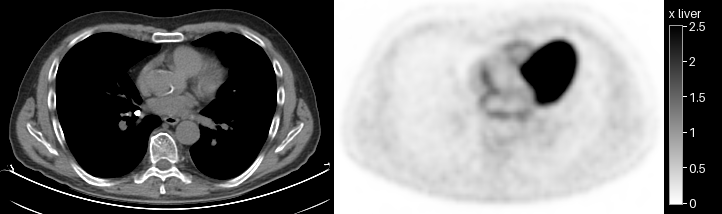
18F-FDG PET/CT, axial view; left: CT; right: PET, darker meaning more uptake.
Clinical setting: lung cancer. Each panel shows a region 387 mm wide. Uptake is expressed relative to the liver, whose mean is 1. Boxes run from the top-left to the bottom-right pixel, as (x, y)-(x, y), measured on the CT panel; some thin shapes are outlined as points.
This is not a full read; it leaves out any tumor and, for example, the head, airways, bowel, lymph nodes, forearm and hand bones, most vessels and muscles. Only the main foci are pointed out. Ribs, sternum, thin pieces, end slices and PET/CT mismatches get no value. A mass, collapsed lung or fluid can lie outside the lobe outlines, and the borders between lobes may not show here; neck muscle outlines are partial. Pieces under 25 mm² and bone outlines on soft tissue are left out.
The slice passes through the chest.
Lower lobe of the left lung, (190, 108)-(273, 179), about 0.3 x liver. Lower lobe of the right lung (59, 105)-(159, 177): about 0.3 x liver. Middle lobe of the right lung (56, 37)-(141, 116): about 0.2 x liver. The upper lobe of the left lung is at (193, 32)-(276, 114), about 0.3 x liver. The upper lobe of the right lung is at (90, 34)-(158, 57). The heart muscle is at (194, 66)-(220, 90), peak above the display maximum of 2.5 x liver. Left atrium (149, 92)-(196, 116): about 0.7 x liver. Right atrium at (137, 64)-(151, 89). Right ventricle (168, 47)-(204, 75): about 1.8 x liver. Aorta, (149, 69)-(176, 91) and (176, 121)-(199, 144), about 0.8 x liver. Left paraspinal muscles, (167, 178)-(201, 193), about 0.3 x liver. Right paraspinal muscles (127, 178)-(158, 194): about 0.4 x liver. Left scapula at (276, 124)-(302, 151). Right scapula: (27, 124)-(56, 154). Sternum at (152, 32)-(183, 42). Vertebrae (parts of two levels), (150, 133)-(177, 163) and (135, 167)-(190, 182) and (160, 186)-(164, 192), about 0.7 x liver. Right ribs: (70, 33)-(88, 45) and (49, 60)-(57, 79) and (48, 92)-(55, 108) and (53, 121)-(64, 145) and outline (74, 166) (91, 177) (108, 181) (112, 184) (95, 185) (90, 183) (78, 174). The left ribs are at (246, 34)-(264, 46) and (273, 61)-(282, 76) and (277, 88)-(283, 104) and (269, 118)-(278, 138) and outline (261, 156) (262, 158) (256, 168) (241, 182) (226, 187) (219, 185) (225, 184) (242, 175).